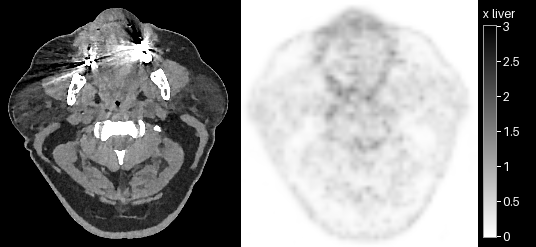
[18F]FDG PET/CT, axial slice; CT on the left, PET in inverted gray scale on the right.
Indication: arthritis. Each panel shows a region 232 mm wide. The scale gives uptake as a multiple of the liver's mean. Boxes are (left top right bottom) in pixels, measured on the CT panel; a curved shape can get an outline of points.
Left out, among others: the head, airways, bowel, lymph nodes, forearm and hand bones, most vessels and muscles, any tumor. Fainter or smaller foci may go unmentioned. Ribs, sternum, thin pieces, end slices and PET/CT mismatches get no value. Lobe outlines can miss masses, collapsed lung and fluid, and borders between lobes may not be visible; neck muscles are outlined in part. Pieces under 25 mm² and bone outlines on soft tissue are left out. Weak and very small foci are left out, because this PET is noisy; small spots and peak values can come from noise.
Level of the upper cervical spine.
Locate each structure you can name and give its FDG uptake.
Cervical vertebra: (95 121 141 166); mean uptake 0.4 times the liver's